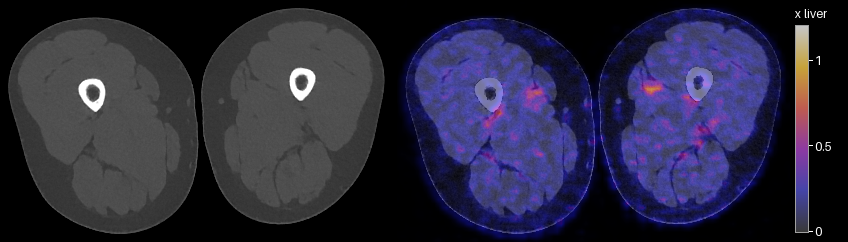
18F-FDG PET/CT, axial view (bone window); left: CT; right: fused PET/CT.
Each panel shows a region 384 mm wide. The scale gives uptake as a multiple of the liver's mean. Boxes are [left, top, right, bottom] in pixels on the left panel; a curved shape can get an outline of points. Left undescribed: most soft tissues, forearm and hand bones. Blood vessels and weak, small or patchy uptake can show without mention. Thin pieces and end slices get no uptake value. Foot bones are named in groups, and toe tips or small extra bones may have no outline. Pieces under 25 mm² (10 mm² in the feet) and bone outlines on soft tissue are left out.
Thigh level.
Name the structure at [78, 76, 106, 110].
Right femur, mean uptake 0.1 times the liver's.
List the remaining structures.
Left femur: [289, 65, 315, 99]; mean uptake 0.2 times the liver's